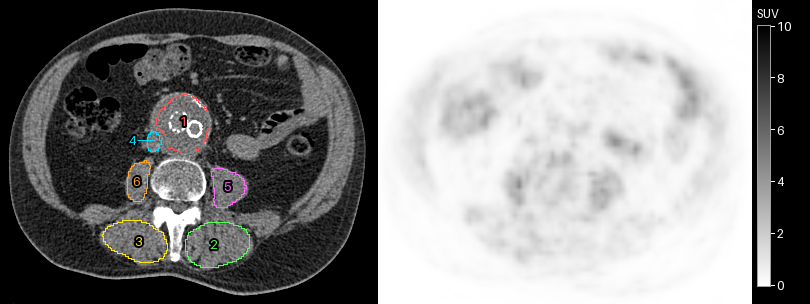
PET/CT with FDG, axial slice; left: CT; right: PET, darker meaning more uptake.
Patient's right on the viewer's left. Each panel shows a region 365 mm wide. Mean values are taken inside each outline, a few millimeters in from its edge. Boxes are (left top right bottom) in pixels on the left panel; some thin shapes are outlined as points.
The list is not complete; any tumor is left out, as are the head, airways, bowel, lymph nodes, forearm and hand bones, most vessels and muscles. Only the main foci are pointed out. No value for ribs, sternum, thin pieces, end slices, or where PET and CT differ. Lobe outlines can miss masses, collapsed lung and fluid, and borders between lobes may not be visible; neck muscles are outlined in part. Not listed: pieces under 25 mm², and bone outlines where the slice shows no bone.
Abdomen.
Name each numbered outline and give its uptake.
1: aorta, SUVmean about 0.9
2: left deep back muscles, SUVmean about 0.8
3: right deep back muscles, SUVmean about 1.2
4: inferior vena cava
5: left psoas, SUVmean about 2.4
6: right psoas, SUVmean about 2.6
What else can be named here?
Vertebra: (151 159 205 201) and (155 208 194 261); SUVmean about 1.5
There is also increased uptake at (235 139 239 144) (peak SUV 4.4 in this picture), outside the named organs.